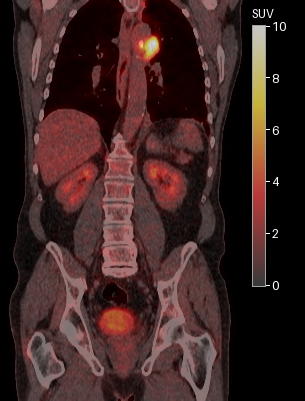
[18F]FDG PET/CT, coronal view; fused image.
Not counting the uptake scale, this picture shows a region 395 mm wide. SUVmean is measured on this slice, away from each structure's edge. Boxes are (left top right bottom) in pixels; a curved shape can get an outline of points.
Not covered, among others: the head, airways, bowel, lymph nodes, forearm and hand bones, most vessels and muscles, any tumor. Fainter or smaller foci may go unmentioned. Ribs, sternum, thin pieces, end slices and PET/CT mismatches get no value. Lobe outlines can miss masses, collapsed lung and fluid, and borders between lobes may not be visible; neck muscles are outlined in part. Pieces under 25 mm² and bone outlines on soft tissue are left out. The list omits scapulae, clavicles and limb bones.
The plane lies in the back part of the trunk.
Outlined structures:
- Left kidney: (144 159 189 209); mean SUV 2.5, above the liver
- Right kidney: (55 163 97 211); mean SUV 2.6, above the liver
- Liver: (37 109 99 185); mean SUV 1.9
- Lower lobe of the left lung: (146 51 209 134); mean SUV 0.6, well below the liver
- Lower lobe of the right lung: (45 52 120 145); mean SUV 0.6, well below the liver
- Middle lobe of the right lung: (60 67 87 80)
- Upper lobe of the left lung: (141 0 201 72); mean SUV 0.6, well below the liver
- Upper lobe of the right lung: (55 0 122 68); mean SUV 0.5, well below the liver
- Pancreas: (177 156 189 164); mean SUV 1.4, below the liver
- Spleen: (146 120 204 153); mean SUV 1.4, below the liver
- Aorta: (123 22 151 136); mean SUV 1.6, below the liver
- Left gluteus medius: (185 251 217 327); mean SUV 0.8
- Right gluteus medius: (21 251 56 334); mean SUV 0.7
- Left gluteus minimus: outline 182,283 184,283 184,288 186,289 186,297 189,298 191,314 196,319 196,323 199,324 199,331 194,331 190,327 190,322 187,321 185,313 182,312 182,305 179,304 179,294 177,292 179,291 179,285; mean SUV 1.1
- Right gluteus minimus: outline 60,287 61,293 64,294 64,306 61,307 59,321 56,322 54,329 40,331 50,323 52,309 55,308 55,300 57,299 57,289; mean SUV 1.0
- Left psoas muscle: (134 176 163 259); mean SUV 0.8
- Left iliopsoas muscle: (159 253 178 273)
- Right psoas muscle: (73 178 102 258); mean SUV 0.7
- Right iliopsoas muscle: (62 247 79 273)
- Left pelvic bone: outline 187,242 194,242 196,248 182,268 176,287 176,299 184,321 170,330 170,344 156,354 149,374 144,376 141,372 141,365 143,360 152,355 152,343 162,308 157,291 158,281 167,281 175,273 180,265 183,245; mean SUV 1.1
- Right pelvic bone: outline 48,242 53,242 60,249 63,265 69,276 75,279 80,277 83,291 78,308 88,332 91,351 102,365 102,374 100,376 94,374 89,362 75,345 68,340 67,335 61,329 61,317 66,306 66,285 56,260 46,246; mean SUV 0.9
- Sacrum: (103 266 135 276); mean SUV 1.4
- Vertebrae (parts of 8 levels): (123 0 138 10) and (115 135 119 138) and (110 139 131 158) and (105 159 133 179) and (103 182 133 201) and (103 204 132 222) and (103 225 134 244) and (103 245 135 265); mean SUV 1.6
- Right ribs: (68 9 75 16) and (59 28 64 36) and (54 45 57 51) and (49 60 53 68) and (46 73 51 81) and (43 88 48 98) and (40 111 42 119) and (34 133 38 143) and (33 165 36 173) and (38 193 41 200)
- Left ribs: (182 9 188 16) and (193 28 196 36) and (199 47 203 55) and (202 62 206 70) and (204 77 209 87) and (204 92 209 104) and (208 112 211 123) and (211 137 214 147) and (208 169 211 177) and (201 195 204 201)
On PET there is increased uptake at (151 167 156 177), (170 187 173 188) and (174 176 176 181), in or next to the left kidney (brightest of these: SUV up to 4.8 here). Increased uptake in or close to the right kidney lies at (83 171 87 175); SUV up to 4.6 here.
There is a focus of increased uptake in the chest, left of the midline, next to the aorta and the upper lobe of the left lung (peak above the display maximum of SUV 10), at (138 34 159 61). A focus of increased uptake lies in the chest, left of the midline, next to the upper lobe of the left lung and the spine, at (141 2 145 6); SUV up to 3.3 here.
Further areas of uptake in the abdomen or pelvis: (104 311 127 331); SUV up to 5.3 here.